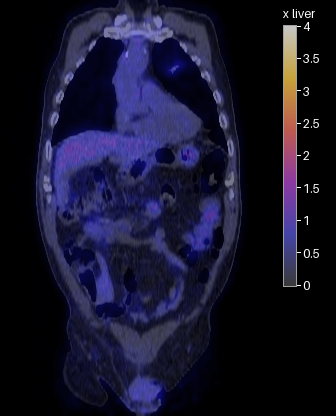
[18F]FDG PET/CT, coronal reformat; PET fused with CT.
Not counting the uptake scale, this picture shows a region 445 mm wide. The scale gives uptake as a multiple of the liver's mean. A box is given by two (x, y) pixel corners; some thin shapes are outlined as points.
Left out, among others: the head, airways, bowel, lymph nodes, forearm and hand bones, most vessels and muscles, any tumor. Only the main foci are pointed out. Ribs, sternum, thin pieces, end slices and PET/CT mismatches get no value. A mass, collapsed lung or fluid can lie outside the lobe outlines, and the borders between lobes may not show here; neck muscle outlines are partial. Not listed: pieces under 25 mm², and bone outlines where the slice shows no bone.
The plane lies in the front part of the trunk.
[{"structure": "gallbladder", "location": "(68, 172)-(91, 199)", "uptake": "mean uptake 0.5 times the liver's"}, {"structure": "liver", "location": "outline (81, 131) (105, 131) (106, 134) (120, 134) (121, 138) (128, 138) (129, 141) (145, 141) (146, 144) (160, 144) (160, 146) (157, 149) (152, 149) (147, 155) (139, 155) (138, 159) (133, 159) (128, 165) (126, 162) (124, 165) (121, 165) (120, 162) (109, 162) (109, 156) (104, 155) (102, 162) (98, 162) (97, 165) (84, 165) (83, 168) (78, 168) (75, 174) (70, 174) (67, 178) (67, 202) (64, 205) (58, 205) (54, 184) (57, 150) (60, 149) (67, 138) (73, 138) (74, 134) (80, 134)", "uptake": "here 0.8 times the whole liver's mean"}, {"structure": "left lower lobe", "location": "(210, 128)-(226, 149)"}, {"structure": "right lower lobe", "location": "(51, 141)-(55, 143)"}, {"structure": "right middle lobe", "location": "(52, 97)-(115, 140)", "uptake": "mean uptake 0.2 times the liver's"}, {"structure": "left upper lobe", "location": "(153, 41)-(218, 127)", "uptake": "mean uptake 0.2 times the liver's"}, {"structure": "right upper lobe", "location": "(65, 38)-(121, 99)", "uptake": "mean uptake 0.2 times the liver's"}, {"structure": "stomach", "location": "(119, 144)-(199, 184)", "uptake": "mean uptake 0.6 times the liver's"}, {"structure": "myocardium", "location": "(160, 103)-(201, 137)", "uptake": "mean uptake 0.5 times the liver's"}, {"structure": "right atrium", "location": "(114, 103)-(132, 130)", "uptake": "mean uptake 0.6 times the liver's"}, {"structure": "left ventricle", "location": "(169, 109)-(196, 133)", "uptake": "mean uptake 0.5 times the liver's"}, {"structure": "right ventricle", "location": "(133, 94)-(178, 140)", "uptake": "mean uptake 0.6 times the liver's"}, {"structure": "aorta", "location": "(114, 47)-(147, 112)", "uptake": "mean uptake 0.7 times the liver's"}, {"structure": "pulmonary artery", "location": "(142, 81)-(159, 99)", "uptake": "mean uptake 0.8 times the liver's"}, {"structure": "left clavicle", "location": "(154, 19)-(160, 27)"}, {"structure": "right clavicle", "location": "(114, 16)-(125, 27)"}, {"structure": "sternum", "location": "(120, 22)-(156, 40)"}, {"structure": "right ribs", "location": "(104, 28)-(110, 37) and (89, 41)-(94, 49) and (77, 59)-(83, 68) and (65, 75)-(72, 83) and (56, 94)-(63, 102) and (51, 113)-(57, 127) and (45, 141)-(50, 159)"}, {"structure": "left ribs", "location": "(165, 28)-(171, 37) and (180, 44)-(185, 52) and (192, 56)-(199, 65) and (202, 72)-(210, 80) and (213, 91)-(220, 102) and (219, 116)-(226, 127) and (227, 141)-(232, 155)"}]